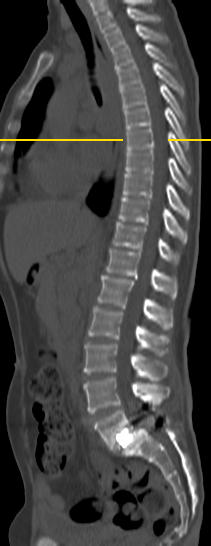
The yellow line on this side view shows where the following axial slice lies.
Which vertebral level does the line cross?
The slice is at T7.
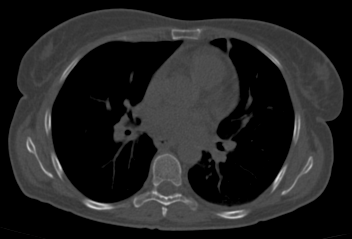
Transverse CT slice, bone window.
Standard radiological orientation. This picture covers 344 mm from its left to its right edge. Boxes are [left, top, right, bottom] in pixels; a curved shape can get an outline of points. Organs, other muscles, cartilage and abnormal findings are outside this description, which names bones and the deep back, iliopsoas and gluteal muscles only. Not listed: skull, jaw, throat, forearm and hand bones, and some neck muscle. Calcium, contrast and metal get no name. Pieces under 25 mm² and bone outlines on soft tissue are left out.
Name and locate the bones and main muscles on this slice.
| Structure | Location |
|---|---|
| part of T6 | [162, 207, 165, 215] |
| T7 vertebra | [152, 155, 181, 186] and [134, 192, 196, 207] |
| left 4th rib | [257, 45, 279, 66] |
| left 5th rib | [294, 113, 299, 141] |
| left 6th rib | [273, 164, 287, 191] |
| left 7th rib | [217, 210, 248, 218] |
| right 4th rib | [60, 56, 79, 80] |
| right 5th rib | [45, 110, 50, 132] |
| right 6th rib | [51, 151, 61, 178] |
| right 7th rib | [82, 198, 111, 209] |
| sternum | [171, 29, 200, 39] |
| left scapula | [282, 157, 312, 194] |
| right scapula | [26, 137, 52, 176] |
| left deep back muscles | [169, 204, 202, 220] |
| right deep back muscles | [131, 202, 159, 218] |